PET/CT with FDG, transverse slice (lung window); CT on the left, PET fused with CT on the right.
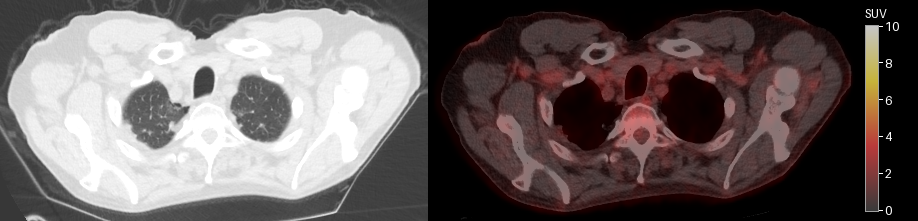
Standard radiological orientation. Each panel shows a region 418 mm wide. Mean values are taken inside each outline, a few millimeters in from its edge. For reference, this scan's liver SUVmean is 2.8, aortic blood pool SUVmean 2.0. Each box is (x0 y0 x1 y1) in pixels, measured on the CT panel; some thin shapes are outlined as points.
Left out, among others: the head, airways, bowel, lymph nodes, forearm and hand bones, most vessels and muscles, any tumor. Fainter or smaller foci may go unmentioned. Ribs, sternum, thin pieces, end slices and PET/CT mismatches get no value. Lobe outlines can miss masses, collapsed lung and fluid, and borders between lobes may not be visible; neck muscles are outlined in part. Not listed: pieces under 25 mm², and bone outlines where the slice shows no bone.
The slice passes through the thoracic inlet.
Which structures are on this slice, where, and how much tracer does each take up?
Outlined structures:
- Left upper lobe: (231 74 291 141); SUVmean 0.4, well below the liver
- Right upper lobe: (123 80 188 149); SUVmean 0.5, well below the liver
- Left thyroid lobe: (202 55 229 74); SUVmean 1.1, well below the liver
- Right thyroid lobe: (181 57 201 83)
- Left deep back muscles: (215 148 249 175); SUVmean 0.8
- Right deep back muscles: (175 150 205 180); SUVmean 0.8
- Left clavicle: (228 39 271 58); SUVmean 0.5
- Right clavicle: (148 43 182 64); SUVmean 0.6
- Left humerus: (339 65 368 95); SUVmean 0.6
- Left scapula: outline 337,86 350,94 362,96 363,100 348,115 357,133 354,139 356,155 346,161 341,140 334,132 308,153 326,126 and (293 162 302 186); SUVmean 0.8
- Right scapula: outline 72,113 79,114 88,125 94,151 132,181 137,191 135,202 112,169 100,173 94,189 81,183 90,166 79,138 65,125 66,116; SUVmean 0.8
- Vertebrae (parts of two levels): (189 103 225 127) and outline 219,126 241,145 221,146 209,167 206,156 197,146 181,145 192,135 194,128 201,127 199,136 209,146 217,139 216,127; SUVmean 2.1
- Right ribs: (131 72 151 88) and (109 101 121 126) and (177 121 190 137) and (119 142 142 160)
- Left ribs: (262 70 282 83) and (292 100 301 117) and (226 121 243 138) and (270 131 299 150)